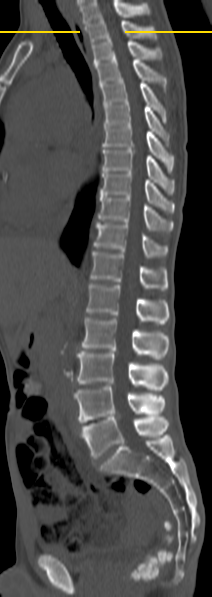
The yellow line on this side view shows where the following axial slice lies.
The slice is at T2.
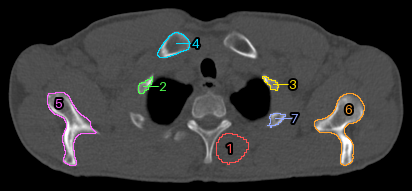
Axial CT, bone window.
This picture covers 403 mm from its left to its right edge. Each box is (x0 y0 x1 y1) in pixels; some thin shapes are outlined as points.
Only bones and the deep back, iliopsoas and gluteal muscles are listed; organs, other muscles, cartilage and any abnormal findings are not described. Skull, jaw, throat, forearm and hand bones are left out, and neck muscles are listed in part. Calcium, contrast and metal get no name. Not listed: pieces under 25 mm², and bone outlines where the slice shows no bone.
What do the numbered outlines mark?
1: left deep back muscles
2: right 1st rib
3: left 1st rib
4: right clavicle
5: right scapula
6: left scapula
7: left 2nd rib
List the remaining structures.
T2 vertebra: (191 93 225 117) and outline 223,121 232,124 219,133 213,142 210,155 212,161 205,163 205,141 198,132 190,129 188,124 210,132
Part of T3: (174 132 184 140) and (188 121 196 126)
Right 2nd rib: (130 113 144 127)
Right 3rd rib: (165 131 171 137)
Left clavicle: (224 32 258 59)
Right deep back muscles: (169 134 203 162)